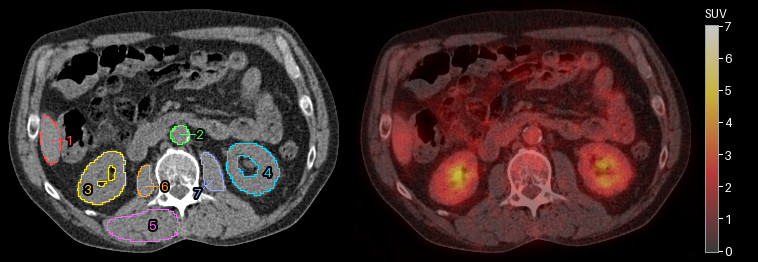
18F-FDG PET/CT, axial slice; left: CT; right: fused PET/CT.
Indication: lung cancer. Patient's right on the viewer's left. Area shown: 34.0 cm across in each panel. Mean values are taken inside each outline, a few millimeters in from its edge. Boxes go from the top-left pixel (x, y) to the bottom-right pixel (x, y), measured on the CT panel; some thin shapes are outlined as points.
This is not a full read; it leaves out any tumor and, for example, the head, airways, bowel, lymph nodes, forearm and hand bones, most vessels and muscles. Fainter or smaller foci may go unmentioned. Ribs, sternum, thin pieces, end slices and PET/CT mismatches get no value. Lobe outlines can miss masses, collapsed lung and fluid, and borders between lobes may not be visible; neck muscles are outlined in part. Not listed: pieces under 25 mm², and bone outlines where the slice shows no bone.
Abdominal level.
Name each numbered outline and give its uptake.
1: liver, mean SUV 2.0
2: aorta, mean SUV 2.3
3: right kidney, mean SUV 2.7
4: left kidney, mean SUV 2.7
5: right paraspinal muscles, mean SUV 0.7
6: right psoas muscle, mean SUV 0.7
7: left psoas muscle, mean SUV 0.9
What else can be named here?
IVC: (150, 134) to (165, 145)
Left paraspinal muscles: (187, 202) to (254, 236); mean SUV 0.6
Vertebra: (149, 149) to (211, 216); mean SUV 1.7
Right ribs: (27, 117) to (39, 136) and (44, 182) to (59, 198)
Left ribs: (300, 97) to (311, 113) and (307, 146) to (314, 167)
On PET there is increased uptake at (247, 162) to (254, 168), in or next to the left kidney (SUV up to 4.3 here). On PET there is increased uptake at (99, 167) to (113, 185), in or next to the right kidney (SUV up to 5.1 here).